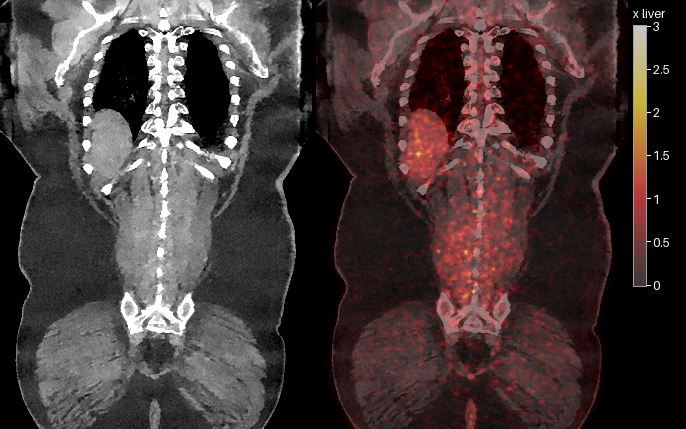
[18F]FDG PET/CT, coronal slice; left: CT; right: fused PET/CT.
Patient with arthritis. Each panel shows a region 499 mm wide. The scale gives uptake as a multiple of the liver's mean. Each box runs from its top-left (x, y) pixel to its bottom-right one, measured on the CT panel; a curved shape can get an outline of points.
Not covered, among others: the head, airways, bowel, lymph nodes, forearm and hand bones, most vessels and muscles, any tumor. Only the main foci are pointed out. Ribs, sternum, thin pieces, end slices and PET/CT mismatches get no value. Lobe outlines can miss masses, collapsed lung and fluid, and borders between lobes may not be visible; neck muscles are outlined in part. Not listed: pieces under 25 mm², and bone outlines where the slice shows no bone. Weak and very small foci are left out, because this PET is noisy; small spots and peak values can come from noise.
The plane lies in the back part of the trunk.
| Structure | Location | Uptake |
|---|---|---|
| liver | (91, 109) to (130, 175) | mean uptake on this slice 0.9 times the whole liver's mean |
| left lower lobe | (184, 40) to (229, 139) | mean uptake 0.2 times the liver's |
| right lower lobe | (93, 36) to (146, 138) | mean uptake 0.2 times the liver's |
| left upper lobe | outline (196, 30) (200, 31) (200, 33) (205, 38) (209, 39) (214, 47) (209, 44) (202, 43) (199, 40) (190, 39) | - |
| right upper lobe | (107, 29) to (139, 50) | - |
| left deep back muscles | (163, 136) to (213, 308) and (166, 0) to (185, 25) | mean uptake 0.5 times the liver's |
| right deep back muscles | (118, 149) to (160, 308) and (139, 0) to (159, 27) | mean uptake 0.6 times the liver's |
| left gluteus maximus | (176, 304) to (260, 428) | mean uptake 0.2 times the liver's |
| right gluteus maximus | (39, 303) to (126, 428) | mean uptake 0.2 times the liver's |
| left ilium | (178, 293) to (193, 325) | mean uptake 0.4 times the liver's |
| right ilium | (121, 293) to (135, 322) | mean uptake 0.5 times the liver's |
| sacrum | (130, 295) to (182, 333) | mean uptake 0.5 times the liver's |
| left scapula | outline (232, 4) (234, 4) (234, 7) (226, 16) (226, 23) (248, 38) (258, 59) (267, 69) (267, 74) (265, 75) (257, 74) (253, 70) (252, 65) (255, 64) (252, 60) (249, 45) (245, 42) (240, 42) (232, 30) (211, 18) (211, 11) (215, 15) (220, 15) | mean uptake 0.5 times the liver's |
| right scapula | outline (83, 0) (88, 0) (92, 8) (100, 14) (106, 14) (115, 8) (116, 10) (111, 18) (92, 29) (88, 29) (78, 38) (75, 52) (69, 60) (67, 69) (64, 71) (64, 79) (61, 84) (57, 84) (54, 78) (58, 64) (62, 63) (70, 54) (77, 34) (84, 30) (86, 26) (95, 23) (93, 15) (83, 7) | mean uptake 0.4 times the liver's |
| vertebrae (parts of 17 levels) | (160, 8) to (165, 14) and (158, 19) to (168, 29) and (147, 26) to (182, 42) and (152, 41) to (160, 52) and (168, 41) to (178, 50) and (168, 58) to (173, 70) and (152, 59) to (159, 73) and (152, 75) to (160, 88) and (168, 75) to (172, 85) and (154, 90) to (160, 102) and (168, 90) to (174, 97) and (168, 104) to (178, 124) and (154, 106) to (160, 115) and outline (155, 119) (160, 120) (162, 123) (161, 128) (169, 129) (174, 126) (181, 126) (183, 133) (174, 133) (171, 130) (167, 144) (161, 144) (160, 136) (147, 130) (149, 126) (155, 123) and (146, 141) to (154, 148) and (177, 143) to (182, 147) and (161, 149) to (165, 160) and (161, 168) to (167, 179) and (161, 181) to (167, 195) and (161, 200) to (167, 215) and (159, 223) to (164, 235) and (157, 248) to (163, 255) and (157, 268) to (160, 274) and (158, 284) to (160, 290) | mean uptake 0.4 times the liver's |
| right ribs | (127, 20) to (134, 22) and (139, 30) to (146, 35) and (101, 35) to (111, 43) and (145, 44) to (150, 50) and (94, 53) to (101, 60) and (147, 54) to (153, 64) and (89, 70) to (96, 77) and (149, 70) to (153, 79) and (84, 84) to (92, 90) and (149, 86) to (153, 95) and (83, 98) to (91, 107) and (146, 103) to (153, 113) and (83, 116) to (89, 125) and (141, 120) to (151, 132) and (139, 139) to (146, 147) and (82, 140) to (89, 150) and (129, 159) to (140, 169) and (83, 164) to (92, 174) and (102, 184) to (111, 193) | - |
| left ribs | (183, 28) to (194, 34) and (204, 28) to (220, 35) and (179, 43) to (186, 49) and (219, 45) to (228, 53) and (175, 55) to (183, 65) and (226, 61) to (234, 69) and (174, 70) to (181, 80) and (230, 78) to (237, 84) and (174, 85) to (183, 95) and (232, 95) to (238, 104) and (176, 103) to (186, 113) and (230, 115) to (237, 125) and (181, 121) to (193, 133) and (225, 138) to (235, 148) and (186, 140) to (205, 155) and (214, 156) to (229, 167) and (196, 166) to (213, 178) | - |